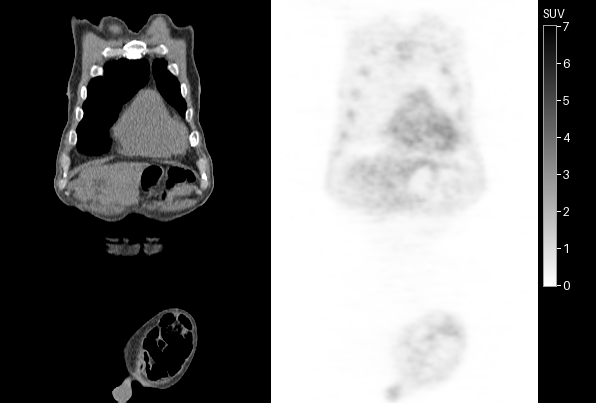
FDG PET/CT, coronal reformat; CT on the left, PET in inverted gray scale on the right.
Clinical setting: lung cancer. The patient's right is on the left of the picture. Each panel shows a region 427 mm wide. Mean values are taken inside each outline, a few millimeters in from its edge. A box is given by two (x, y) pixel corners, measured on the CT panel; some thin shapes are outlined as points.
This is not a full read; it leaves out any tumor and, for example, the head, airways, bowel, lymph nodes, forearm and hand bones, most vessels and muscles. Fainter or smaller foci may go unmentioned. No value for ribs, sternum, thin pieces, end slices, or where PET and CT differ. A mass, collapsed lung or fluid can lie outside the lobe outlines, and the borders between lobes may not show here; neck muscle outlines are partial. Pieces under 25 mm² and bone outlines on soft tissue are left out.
The plane lies in the front part of the trunk.
Liver, (73, 163)-(147, 205), mean SUV 1.4. The middle lobe of the right lung is at (77, 94)-(132, 155), mean SUV 0.4. The upper lobe of the left lung is at (152, 60)-(185, 115), mean SUV 0.3. The upper lobe of the right lung is at (87, 60)-(148, 98), mean SUV 0.4. Stomach with its contents, (139, 165)-(163, 188), mean SUV 0.5. The heart muscle is at (175, 124)-(184, 147). The right ventricle is at (114, 90)-(178, 156), mean SUV 1.7. The sternum is at (123, 39)-(146, 57). Right ribs at (90, 66)-(101, 74) and (81, 86)-(85, 98) and (76, 109)-(81, 119) and (69, 131)-(76, 143). Left ribs at (161, 45)-(166, 53) and (168, 64)-(176, 74) and (180, 84)-(186, 96) and (186, 111)-(191, 119) and (189, 131)-(197, 145).